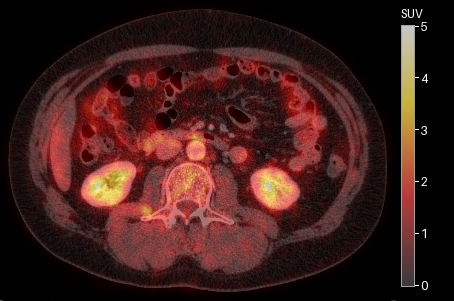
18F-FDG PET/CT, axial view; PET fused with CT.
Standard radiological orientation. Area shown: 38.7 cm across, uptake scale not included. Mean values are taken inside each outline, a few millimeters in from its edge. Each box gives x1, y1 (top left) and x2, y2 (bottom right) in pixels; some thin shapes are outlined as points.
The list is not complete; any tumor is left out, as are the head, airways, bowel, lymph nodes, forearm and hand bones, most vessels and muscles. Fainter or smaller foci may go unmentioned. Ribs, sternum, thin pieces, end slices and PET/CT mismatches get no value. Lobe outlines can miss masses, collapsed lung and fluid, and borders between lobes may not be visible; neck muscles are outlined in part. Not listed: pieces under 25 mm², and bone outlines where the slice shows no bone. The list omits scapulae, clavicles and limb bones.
The slice passes through the abdomen.
Left kidney x1=251 y1=168 x2=299 y2=209: mean SUV 2.8. The right kidney is at x1=81 y1=160 x2=136 y2=206, mean SUV 2.9. Liver at x1=50 y1=99 x2=76 y2=190. The aorta is at x1=186 y1=140 x2=205 y2=159, mean SUV 1.9. The IVC is at x1=157 y1=140 x2=180 y2=159, mean SUV 1.6. Left paraspinal muscles, x1=192 y1=220 x2=263 y2=269, mean SUV 0.9. The right paraspinal muscles are at x1=110 y1=222 x2=182 y2=266, mean SUV 0.9. The left psoas muscle is at x1=214 y1=167 x2=236 y2=207, mean SUV 1.1. Right psoas muscle, x1=143 y1=168 x2=162 y2=206, mean SUV 0.8. The vertebra is at outline 181,163 196,163 208,173 211,180 208,207 233,220 231,224 211,219 203,226 199,216 191,215 200,205 190,198 176,202 174,206 183,215 174,215 170,227 160,218 141,219 166,204 167,177, mean SUV 2.0.
On PET there is increased uptake at x1=264 y1=181 x2=272 y2=190, in or next to the left kidney (SUV up to 4.7 here). Increased uptake in or close to the right kidney lies at x1=93 y1=181 x2=100 y2=190; SUV up to 4.5 here.